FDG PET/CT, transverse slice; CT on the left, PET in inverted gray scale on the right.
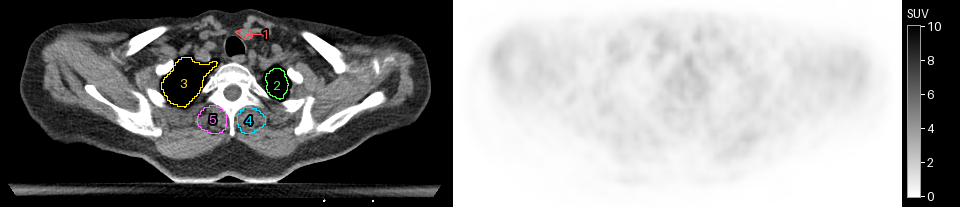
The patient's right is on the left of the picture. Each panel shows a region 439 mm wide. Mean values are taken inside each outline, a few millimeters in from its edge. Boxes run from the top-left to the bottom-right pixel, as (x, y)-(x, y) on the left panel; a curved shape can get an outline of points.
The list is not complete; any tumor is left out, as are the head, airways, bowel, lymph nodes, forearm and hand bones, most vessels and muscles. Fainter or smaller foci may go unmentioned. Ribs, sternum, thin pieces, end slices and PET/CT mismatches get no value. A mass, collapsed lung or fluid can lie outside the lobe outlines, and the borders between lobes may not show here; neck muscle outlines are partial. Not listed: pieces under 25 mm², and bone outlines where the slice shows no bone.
Level of the thoracic inlet.
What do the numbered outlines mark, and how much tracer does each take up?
1: left thyroid lobe
2: left upper lobe
3: right upper lobe, SUVmean 0.6
4: left deep back muscles, SUVmean 1.1
5: right deep back muscles, SUVmean 1.2
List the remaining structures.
Right thyroid lobe: (218, 30)-(228, 34)
Left clavicle: outline (303, 32) (314, 35) (359, 65) (376, 60) (376, 75) (363, 78) (337, 70) (304, 37); SUVmean 0.7
Right clavicle: outline (159, 27) (165, 27) (165, 30) (133, 53) (125, 54) (130, 40)
Left scapula: outline (380, 91) (383, 93) (381, 101) (355, 112) (332, 130) (297, 132) (303, 107) (309, 100) (310, 116) (315, 124) (319, 124) and (377, 57)-(396, 76); SUVmean 1.1
Right scapula: outline (86, 85) (94, 86) (110, 102) (133, 112) (139, 110) (140, 102) (131, 91) (145, 98) (153, 127) (158, 133) (143, 135) (131, 131) (110, 106) (85, 90); SUVmean 0.8
Vertebrae (parts of two levels): (215, 64)-(251, 81) and outline (218, 84) (228, 84) (223, 87) (222, 93) (229, 102) (236, 102) (243, 93) (239, 84) (248, 85) (249, 93) (262, 102) (260, 107) (244, 104) (234, 113) (232, 133) (229, 114) (219, 104) (207, 101) (218, 89); SUVmean 1.7
Right ribs: (157, 62)-(172, 75) and (203, 77)-(215, 91) and (149, 90)-(163, 106)
Left ribs: (287, 67)-(302, 83) and (250, 78)-(268, 97) and (283, 101)-(303, 110)